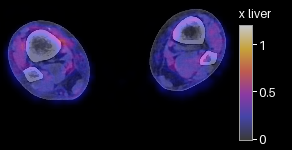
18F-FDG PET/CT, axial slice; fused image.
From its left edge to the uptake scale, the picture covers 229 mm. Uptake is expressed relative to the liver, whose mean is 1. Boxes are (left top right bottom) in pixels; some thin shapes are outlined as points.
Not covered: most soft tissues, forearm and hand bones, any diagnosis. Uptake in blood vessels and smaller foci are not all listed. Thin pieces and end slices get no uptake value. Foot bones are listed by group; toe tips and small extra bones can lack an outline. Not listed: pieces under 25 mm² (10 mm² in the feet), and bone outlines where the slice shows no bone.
The slice passes through the lower legs.
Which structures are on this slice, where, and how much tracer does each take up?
Left fibula at (200 50 217 65). Right fibula: (23 66 42 81). Left tibia, (174 15 205 43), mean uptake 0.1 times the liver's. Right tibia (25 29 60 61): mean uptake 0.1 times the liver's.